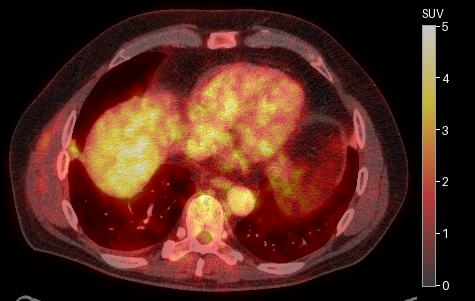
18F-FDG PET/CT, axial slice; fused image.
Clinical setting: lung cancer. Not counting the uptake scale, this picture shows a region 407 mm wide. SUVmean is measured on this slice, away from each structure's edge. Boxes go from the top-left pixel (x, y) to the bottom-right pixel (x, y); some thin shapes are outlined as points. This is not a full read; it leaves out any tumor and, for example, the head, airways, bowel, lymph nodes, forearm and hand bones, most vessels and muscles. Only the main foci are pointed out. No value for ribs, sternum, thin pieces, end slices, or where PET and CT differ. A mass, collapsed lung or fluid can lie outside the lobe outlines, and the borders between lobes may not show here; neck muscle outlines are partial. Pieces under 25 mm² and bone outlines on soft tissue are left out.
Lower chest and upper abdomen.
Liver (84, 91) to (178, 195): SUVmean 3.4. The left lower lobe is at (236, 148) to (357, 262), SUVmean 1.1. Right lower lobe (68, 160) to (194, 252): SUVmean 1.1. The right middle lobe is at outline (144, 52) (158, 52) (164, 56) (152, 72) (144, 92) (105, 108) (90, 126) (83, 148) (79, 150) (73, 138) (74, 125) (94, 86) (111, 69), SUVmean 0.6. Stomach at (271, 160) to (289, 178). The myocardium is at (225, 74) to (304, 159), SUVmean 2.5. The right atrium is at (185, 109) to (197, 124). Left ventricle at (250, 89) to (289, 135). The right ventricle is at (193, 62) to (281, 124), SUVmean 2.6. Aorta, (227, 186) to (254, 216), SUVmean 3.2. The inferior vena cava is at (181, 140) to (210, 159), SUVmean 3.3. Left deep back muscles, (205, 257) to (254, 279), SUVmean 1.3. The right deep back muscles are at (153, 256) to (195, 275), SUVmean 1.5. Sternum: (207, 34) to (237, 48). Vertebrae (parts of two levels), (167, 196) to (238, 264) and (196, 259) to (203, 275), SUVmean 2.7. Right ribs at (108, 51) to (129, 68) and (62, 113) to (75, 147) and (58, 151) to (69, 179) and (64, 202) to (77, 230) and (178, 228) to (185, 237) and (162, 241) to (174, 256) and (104, 256) to (147, 267). Left ribs: (312, 57) to (332, 82) and (355, 111) to (364, 148) and (356, 169) to (366, 195) and (336, 209) to (352, 235) and (258, 263) to (301, 273).